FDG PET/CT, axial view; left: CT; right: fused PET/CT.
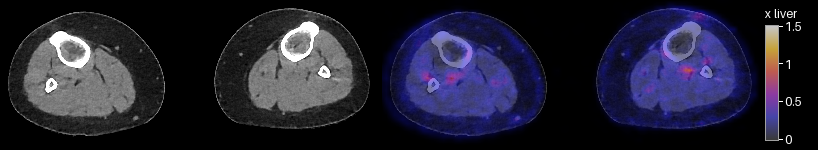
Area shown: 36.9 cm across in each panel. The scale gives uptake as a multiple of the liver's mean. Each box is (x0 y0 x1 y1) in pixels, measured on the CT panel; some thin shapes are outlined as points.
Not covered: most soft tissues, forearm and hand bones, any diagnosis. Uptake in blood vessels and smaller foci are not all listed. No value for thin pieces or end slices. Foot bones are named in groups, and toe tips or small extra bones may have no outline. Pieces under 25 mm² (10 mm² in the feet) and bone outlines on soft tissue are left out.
The slice passes through the lower legs.
[{"structure": "left fibula", "location": "(319 65 330 77)"}, {"structure": "right fibula", "location": "(46 78 57 92)"}, {"structure": "left tibia", "location": "(281 21 318 61)", "uptake": "about 0.1 x liver"}, {"structure": "right tibia", "location": "(50 30 91 68)", "uptake": "about 0.2 x liver"}]